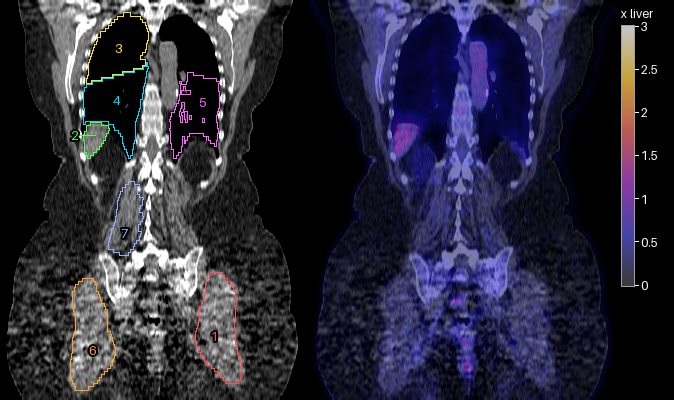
PET/CT with FDG, coronal reformat; CT on the left, PET fused with CT on the right.
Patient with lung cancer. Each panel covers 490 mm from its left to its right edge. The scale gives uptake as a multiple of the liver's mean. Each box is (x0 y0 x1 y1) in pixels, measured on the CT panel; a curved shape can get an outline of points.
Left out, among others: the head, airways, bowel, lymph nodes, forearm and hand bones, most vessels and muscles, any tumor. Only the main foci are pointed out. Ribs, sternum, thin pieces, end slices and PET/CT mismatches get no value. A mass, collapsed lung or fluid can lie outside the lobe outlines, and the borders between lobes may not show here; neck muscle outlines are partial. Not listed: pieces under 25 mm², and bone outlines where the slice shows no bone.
The plane lies in the back part of the trunk.
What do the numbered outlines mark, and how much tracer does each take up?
1: left gluteus maximus, mean uptake 0.3 times the liver's
2: liver, mean uptake on this slice 1.0 times the whole liver's mean
3: right upper lobe, mean uptake 0.3 times the liver's
4: right lower lobe, mean uptake 0.3 times the liver's
5: left lower lobe, mean uptake 0.3 times the liver's
6: right gluteus maximus, mean uptake 0.3 times the liver's
7: right deep back muscles, mean uptake 0.3 times the liver's
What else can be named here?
Left upper lobe: (160 16 219 80); mean uptake 0.3 times the liver's
Spleen: (210 159 212 165)
Aorta: (160 41 177 111); mean uptake 0.8 times the liver's
Left deep back muscles: (152 178 189 249); mean uptake 0.3 times the liver's
Left gluteus medius: (199 256 211 277)
Right gluteus medius: (93 262 104 283)
Left ilium: (179 247 202 296); mean uptake 0.6 times the liver's
Right ilium: (99 253 123 302); mean uptake 0.5 times the liver's
Sacrum: (158 256 182 290) and (120 259 142 293) and (144 272 157 280); mean uptake 0.5 times the liver's
Left clavicle: (211 0 227 5)
Right clavicle: (81 0 99 11)
Left humerus: (232 0 247 15); mean uptake 0.2 times the liver's
Right humerus: (69 6 73 11)
Left scapula: outline 228,0 230,0 230,8 237,16 237,18 232,19 230,31 233,50 233,74 230,37 228,31 221,27 217,21 218,16 222,15 and (229 78 233 93); mean uptake 0.3 times the liver's
Right scapula: outline 67,0 80,0 80,8 85,9 86,18 94,19 93,27 85,30 77,41 69,81 73,102 69,102 67,99 66,72 70,53 75,49 75,34 78,24 75,19 80,9 78,5 68,5; mean uptake 0.4 times the liver's
Vertebrae (parts of 14 levels): (133 0 175 15) and (146 16 161 27) and (150 28 156 40) and (149 84 154 86) and (143 87 159 102) and (142 103 162 118) and (142 119 162 136) and (157 134 162 146) and (141 137 146 146) and (140 153 162 177) and (138 169 142 180) and (157 169 162 180) and (145 178 154 193) and (159 187 162 193) and (146 197 150 208) and (145 212 150 227) and (143 228 151 240) and (135 244 164 258); mean uptake 0.7 times the liver's
Right ribs: (122 3 132 8) and (142 12 145 18) and (102 19 110 27) and (92 34 96 43) and (86 50 89 55) and (83 62 86 71) and (81 78 84 83) and (79 91 82 99) and (80 109 82 118) and (78 131 80 140) and (136 134 140 146) and (81 153 84 161) and (127 159 134 168) and (92 175 96 183)
Left ribs: (177 3 186 11) and (164 12 166 18) and (198 22 205 27) and (211 37 216 46) and (215 50 220 58) and (219 66 222 71) and (220 78 224 86) and (220 94 224 102) and (218 112 222 121) and (219 131 222 140) and (164 134 167 143) and (217 156 221 165) and (167 159 173 168) and (201 181 207 186)